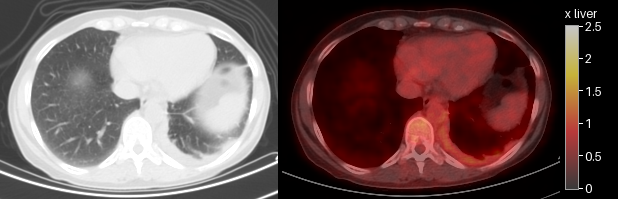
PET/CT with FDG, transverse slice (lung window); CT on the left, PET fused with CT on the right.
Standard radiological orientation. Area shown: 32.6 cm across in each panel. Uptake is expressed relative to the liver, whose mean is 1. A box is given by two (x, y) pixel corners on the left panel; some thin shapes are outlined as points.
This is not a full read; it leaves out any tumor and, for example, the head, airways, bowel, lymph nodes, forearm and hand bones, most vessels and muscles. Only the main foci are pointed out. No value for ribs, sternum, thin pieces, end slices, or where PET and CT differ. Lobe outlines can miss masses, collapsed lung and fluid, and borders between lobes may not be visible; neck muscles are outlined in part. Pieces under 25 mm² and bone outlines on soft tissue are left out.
Lower chest and upper abdomen.
Left lower lobe, outline (233, 63) (245, 64) (251, 72) (249, 113) (240, 135) (231, 141) (225, 140) (219, 148) (211, 148) (196, 155) (174, 148) (165, 126) (170, 111) (200, 90) (199, 110) (210, 128) (221, 132) (236, 125) (245, 109) (247, 85) (245, 67), mean uptake 0.4 times the liver's. The right lower lobe is at (31, 60)-(139, 167), mean uptake 0.3 times the liver's. Right middle lobe (40, 27)-(119, 71): mean uptake 0.2 times the liver's. Left upper lobe: (209, 35)-(246, 66). The spleen is at (210, 97)-(237, 123). Myocardium: outline (195, 33) (205, 35) (213, 43) (213, 61) (190, 89) (180, 94) (169, 94) (159, 85) (156, 73). Right atrium (116, 50)-(146, 83): mean uptake 0.8 times the liver's. Left ventricle (175, 38)-(209, 80): mean uptake 0.7 times the liver's. Right ventricle (132, 35)-(190, 74): mean uptake 0.7 times the liver's. The aorta is at (145, 102)-(163, 122), mean uptake 0.9 times the liver's. Inferior vena cava: (114, 81)-(139, 98). Left deep back muscles (142, 161)-(180, 179): mean uptake 0.4 times the liver's. Right deep back muscles (98, 161)-(135, 178): mean uptake 0.5 times the liver's. Vertebrae (parts of two levels), (118, 117)-(160, 164) and (135, 162)-(141, 171), mean uptake 1.0 times the liver's. Right ribs at (36, 41)-(54, 61) and (25, 84)-(30, 105) and (32, 123)-(44, 149) and (101, 145)-(122, 166) and (62, 164)-(86, 173). Left ribs: (215, 30)-(232, 41) and (248, 58)-(257, 76) and (249, 100)-(255, 121) and (198, 144)-(237, 170) and (154, 144)-(181, 168).